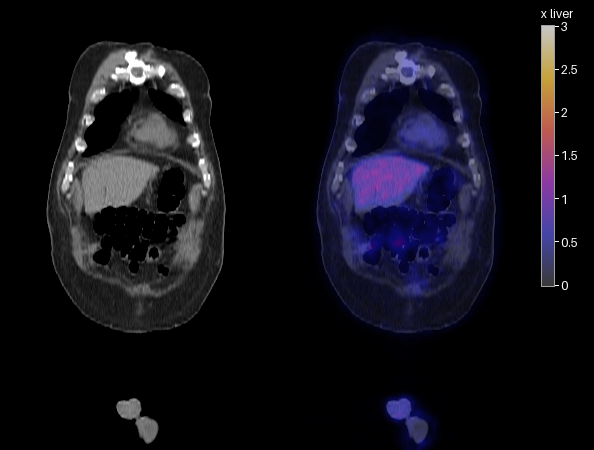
[18F]FDG PET/CT, coronal view; left: CT; right: fused PET/CT.
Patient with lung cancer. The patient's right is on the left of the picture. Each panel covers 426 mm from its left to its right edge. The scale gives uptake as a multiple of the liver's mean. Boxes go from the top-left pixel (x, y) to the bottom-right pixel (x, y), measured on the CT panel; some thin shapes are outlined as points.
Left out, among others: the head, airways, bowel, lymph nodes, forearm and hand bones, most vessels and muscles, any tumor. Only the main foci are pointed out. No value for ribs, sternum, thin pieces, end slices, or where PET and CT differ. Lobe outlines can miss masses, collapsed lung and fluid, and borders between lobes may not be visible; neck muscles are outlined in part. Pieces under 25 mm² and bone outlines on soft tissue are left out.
The plane lies in the front part of the trunk.
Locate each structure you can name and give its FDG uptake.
On this slice:
Liver: (82, 156) to (158, 215); mean uptake on this slice 0.9 times the whole liver's mean
Right middle lobe: (84, 100) to (131, 155); mean uptake 0.1 times the liver's
Left upper lobe: (149, 91) to (182, 121)
Right upper lobe: (103, 91) to (137, 102)
Right ventricle: (138, 116) to (173, 146)
Sternum: (128, 50) to (146, 83)
Right rib: (82, 116) to (86, 124)